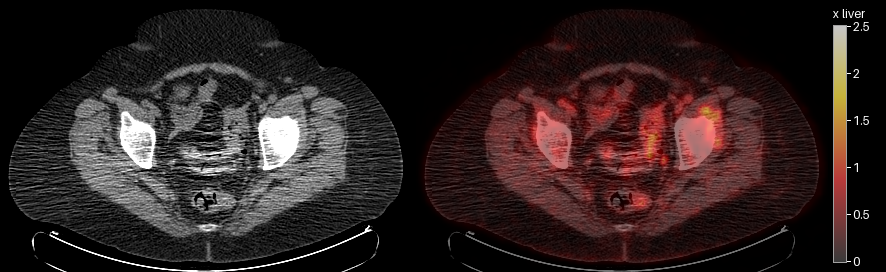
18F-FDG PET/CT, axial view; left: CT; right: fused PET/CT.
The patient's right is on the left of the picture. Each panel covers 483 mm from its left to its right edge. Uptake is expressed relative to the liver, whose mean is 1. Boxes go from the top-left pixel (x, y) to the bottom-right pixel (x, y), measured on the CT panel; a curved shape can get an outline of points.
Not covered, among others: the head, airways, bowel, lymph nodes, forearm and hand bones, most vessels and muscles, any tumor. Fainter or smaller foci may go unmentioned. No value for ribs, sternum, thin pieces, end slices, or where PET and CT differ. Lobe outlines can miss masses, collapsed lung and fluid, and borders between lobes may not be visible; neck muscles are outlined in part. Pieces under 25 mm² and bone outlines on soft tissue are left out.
Pelvic level.
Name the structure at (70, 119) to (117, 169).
Right gluteus medius, mean uptake 0.4 times the liver's.
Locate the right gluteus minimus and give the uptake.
Outline (103, 114) (107, 115) (112, 134) (129, 161) (114, 154) (104, 142) (100, 132) (100, 119); mean uptake 0.4 times the liver's.
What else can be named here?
Left femur: (278, 130) to (285, 135)
Coccyx or lowest sacrum: (199, 224) to (216, 230)
Right gluteus maximus: outline (78, 163) (114, 173) (129, 181) (165, 208) (186, 228) (186, 233) (182, 236) (173, 235) (96, 190) (82, 177); mean uptake 0.3 times the liver's
Left external iliac or femoral artery: (268, 95) to (276, 103)
Right external iliac or femoral vein: (150, 105) to (160, 116)
Left gluteus medius: (298, 124) to (341, 171); mean uptake 0.3 times the liver's
Left ilium and acetabulum: (259, 117) to (298, 169); mean uptake 0.5 times the liver's
Right ilium and acetabulum: (120, 112) to (154, 168); mean uptake 0.6 times the liver's
Right external iliac or femoral artery: (142, 100) to (151, 107)
Right iliopsoas: (115, 98) to (152, 123); mean uptake 0.4 times the liver's
Left external iliac or femoral vein: (258, 103) to (266, 112)
Left iliopsoas: (267, 95) to (306, 117); mean uptake 0.6 times the liver's
Left gluteus minimus: outline (315, 118) (320, 119) (321, 126) (311, 148) (299, 160) (289, 165) (305, 141)
Left gluteus maximus: outline (340, 161) (341, 175) (330, 186) (289, 206) (253, 230) (239, 234) (230, 230) (233, 222) (278, 186); mean uptake 0.3 times the liver's